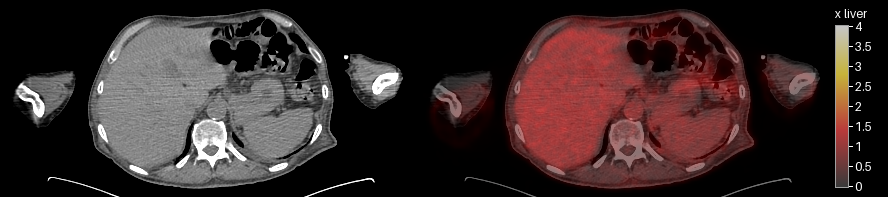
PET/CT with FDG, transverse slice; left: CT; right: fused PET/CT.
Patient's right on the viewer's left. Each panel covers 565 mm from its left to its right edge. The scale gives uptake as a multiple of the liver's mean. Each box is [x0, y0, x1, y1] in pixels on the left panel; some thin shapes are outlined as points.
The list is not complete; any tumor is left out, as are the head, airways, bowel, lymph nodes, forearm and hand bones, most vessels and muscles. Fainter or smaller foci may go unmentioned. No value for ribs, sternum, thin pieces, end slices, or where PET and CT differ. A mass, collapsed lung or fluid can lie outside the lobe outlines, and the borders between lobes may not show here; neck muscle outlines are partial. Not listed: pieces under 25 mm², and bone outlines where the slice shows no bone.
Lower chest and upper abdomen.
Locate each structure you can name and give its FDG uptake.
On this slice:
Liver: [101, 26, 228, 166]; mean uptake on this slice 1.1 times the whole liver's mean
Left lower lobe: [232, 133, 242, 146] and [280, 149, 298, 157]
Right lower lobe: [171, 126, 191, 165]
Left upper lobe: [288, 34, 306, 52]
Spleen: [242, 109, 310, 155]; mean uptake 0.8 times the liver's
Stomach: [210, 40, 284, 124]; mean uptake 0.5 times the liver's
Aorta: [206, 101, 226, 119]; mean uptake 1.0 times the liver's
Inferior vena cava: [193, 101, 199, 107]
Left deep back muscles: [216, 160, 260, 178]; mean uptake 0.4 times the liver's
Right deep back muscles: [172, 162, 209, 179]; mean uptake 0.4 times the liver's
Left humerus: [372, 72, 397, 94]; mean uptake 0.3 times the liver's
Right humerus: [18, 85, 44, 116]; mean uptake 0.3 times the liver's
Vertebra: [193, 120, 230, 166]; mean uptake 0.6 times the liver's
Right ribs: [108, 51, 115, 62] and [97, 81, 102, 92] and [99, 124, 106, 141] and [176, 155, 188, 167] and [129, 165, 147, 174]
Left ribs: [309, 47, 320, 62] and [322, 85, 327, 97] and [311, 124, 321, 143] and [227, 143, 246, 160] and [270, 162, 286, 170]